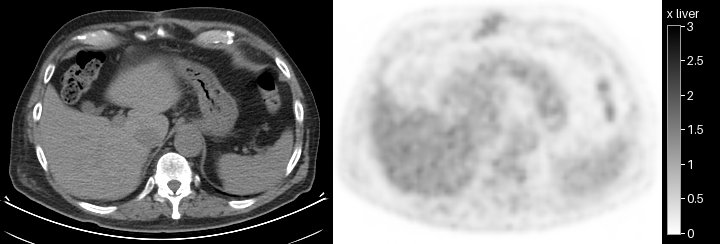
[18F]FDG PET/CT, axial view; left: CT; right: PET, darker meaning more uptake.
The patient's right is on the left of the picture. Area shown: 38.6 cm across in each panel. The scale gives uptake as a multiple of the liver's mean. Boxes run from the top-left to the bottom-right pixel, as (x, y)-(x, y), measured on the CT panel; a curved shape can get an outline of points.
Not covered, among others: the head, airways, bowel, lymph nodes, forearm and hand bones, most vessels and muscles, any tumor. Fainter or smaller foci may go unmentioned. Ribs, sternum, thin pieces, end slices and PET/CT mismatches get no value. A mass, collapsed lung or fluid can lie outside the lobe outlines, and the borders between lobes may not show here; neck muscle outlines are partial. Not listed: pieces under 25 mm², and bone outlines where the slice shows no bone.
Abdomen.
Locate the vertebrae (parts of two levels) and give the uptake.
At (154, 153)-(190, 199) and (162, 194)-(186, 218); about 0.9 x liver.
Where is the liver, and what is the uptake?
At (39, 62)-(182, 198); mean uptake on this slice 1.0 times the whole liver's mean.
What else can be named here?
Gallbladder: (81, 102)-(93, 112)
IVC: (135, 129)-(159, 146); about 0.8 x liver
Stomach with its contents: outline (153, 57) (179, 57) (209, 70) (237, 106) (238, 115) (233, 128) (224, 136) (213, 136) (195, 127) (192, 120) (201, 116) (197, 94) (184, 78) (168, 66) (156, 61) (144, 64); about 0.8 x liver
Left paraspinal muscles: (179, 197)-(224, 216); about 0.4 x liver
Aorta: (174, 130)-(202, 156); about 0.8 x liver
Right ribs: (44, 65)-(54, 82) and (33, 103)-(40, 119) and (37, 147)-(46, 170) and (139, 178)-(154, 198) and (79, 202)-(115, 213)
Right paraspinal muscles: (124, 199)-(171, 217); about 0.4 x liver
Left ribs: (276, 58)-(289, 76) and (295, 101)-(302, 120) and (286, 149)-(300, 174) and (229, 199)-(253, 207)
Portal or splenic vein: (112, 115)-(123, 123)
Spleen: (217, 129)-(293, 193); about 0.8 x liver